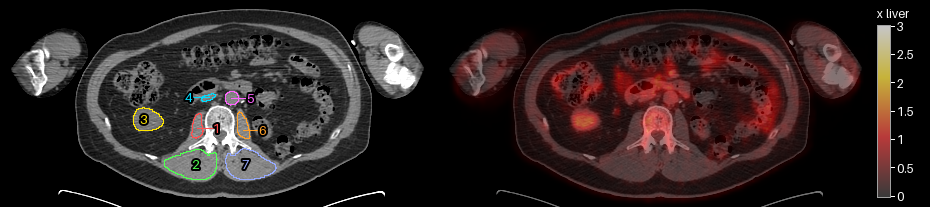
PET/CT with FDG, transverse slice; left: CT; right: fused PET/CT.
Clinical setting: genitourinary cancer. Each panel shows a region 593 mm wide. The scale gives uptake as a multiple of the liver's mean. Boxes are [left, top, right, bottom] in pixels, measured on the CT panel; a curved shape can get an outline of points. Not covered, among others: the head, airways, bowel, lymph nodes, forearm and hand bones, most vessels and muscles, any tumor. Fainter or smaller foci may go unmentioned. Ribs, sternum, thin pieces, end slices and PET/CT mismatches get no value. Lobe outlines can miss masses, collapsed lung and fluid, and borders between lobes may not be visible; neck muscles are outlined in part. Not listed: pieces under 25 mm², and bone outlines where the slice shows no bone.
Abdominal level.
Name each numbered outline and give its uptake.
1: right psoas, mean uptake 0.3 times the liver's
2: right deep back muscles, mean uptake 0.2 times the liver's
3: right kidney, mean uptake 1.2 times the liver's
4: inferior vena cava
5: aorta, mean uptake 0.8 times the liver's
6: left psoas, mean uptake 0.2 times the liver's
7: left deep back muscles, mean uptake 0.2 times the liver's
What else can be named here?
Left humerus: [385, 65, 400, 84]; mean uptake 0.2 times the liver's
Right humerus: [26, 50, 46, 94]; mean uptake 0.3 times the liver's
Vertebra: outline 217,105 228,108 234,116 232,132 250,149 238,144 231,152 227,143 222,144 222,140 227,135 223,128 213,130 212,135 217,143 211,143 208,152 204,145 190,148 205,136 206,114 209,108; mean uptake 0.9 times the liver's
Right ribs: [105, 118, 110, 127] and [146, 155, 156, 158]
Left rib: [331, 129, 339, 137]